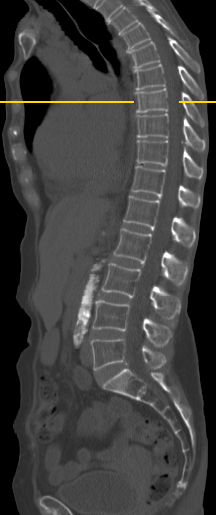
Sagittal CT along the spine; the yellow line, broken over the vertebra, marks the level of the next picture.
Level: T9.
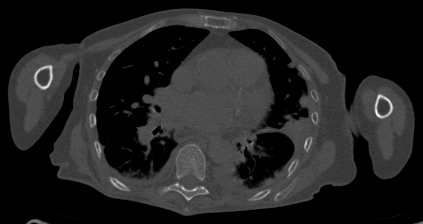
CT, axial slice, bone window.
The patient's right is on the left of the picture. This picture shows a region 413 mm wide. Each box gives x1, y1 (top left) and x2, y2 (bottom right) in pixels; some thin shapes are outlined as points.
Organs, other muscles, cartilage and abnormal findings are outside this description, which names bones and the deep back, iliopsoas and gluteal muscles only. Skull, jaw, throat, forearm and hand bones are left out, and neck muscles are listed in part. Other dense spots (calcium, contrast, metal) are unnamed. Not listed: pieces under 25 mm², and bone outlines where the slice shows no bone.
[{"structure": "T9 vertebra", "location": "x1=175 y1=144 x2=205 y2=180 and x1=161 y1=183 x2=208 y2=200"}, {"structure": "left 3rd rib", "location": "x1=269 y1=30 x2=284 y2=48"}, {"structure": "left 4th rib", "location": "x1=298 y1=66 x2=308 y2=78"}, {"structure": "left 5th rib", "location": "x1=311 y1=90 x2=317 y2=100"}, {"structure": "left 6th rib", "location": "x1=311 y1=112 x2=317 y2=123"}, {"structure": "left 7th rib", "location": "x1=305 y1=136 x2=311 y2=151"}, {"structure": "left 8th rib", "location": "x1=288 y1=159 x2=297 y2=175"}, {"structure": "left 9th rib", "location": "x1=249 y1=189 x2=270 y2=200"}, {"structure": "right 3rd rib", "location": "x1=141 y1=23 x2=164 y2=35"}, {"structure": "right 4th rib", "location": "x1=109 y1=50 x2=120 y2=60"}, {"structure": "right 5th rib", "location": "x1=97 y1=70 x2=105 y2=80"}, {"structure": "right 6th rib", "location": "x1=89 y1=89 x2=97 y2=100"}, {"structure": "right 7th rib", "location": "x1=89 y1=113 x2=94 y2=126"}, {"structure": "right 8th rib", "location": "x1=94 y1=141 x2=100 y2=157"}, {"structure": "right 9th rib", "location": "x1=109 y1=176 x2=128 y2=189"}, {"structure": "sternum", "location": "x1=199 y1=16 x2=232 y2=27"}, {"structure": "left humerus", "location": "x1=374 y1=94 x2=393 y2=118"}, {"structure": "right humerus", "location": "x1=33 y1=64 x2=53 y2=89"}, {"structure": "left scapula", "location": "x1=275 y1=187 x2=289 y2=199"}, {"structure": "left deep back muscles", "location": "x1=194 y1=196 x2=224 y2=209"}, {"structure": "right deep back muscles", "location": "x1=149 y1=193 x2=182 y2=208"}]